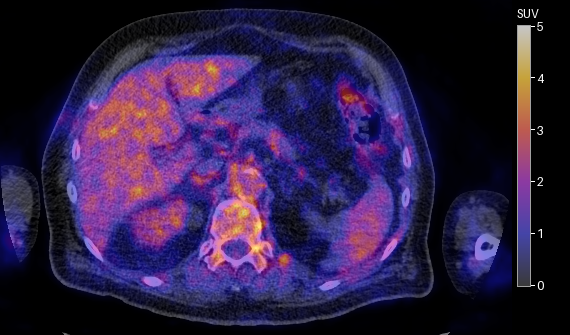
[18F]FDG PET/CT, transverse slice; fused image.
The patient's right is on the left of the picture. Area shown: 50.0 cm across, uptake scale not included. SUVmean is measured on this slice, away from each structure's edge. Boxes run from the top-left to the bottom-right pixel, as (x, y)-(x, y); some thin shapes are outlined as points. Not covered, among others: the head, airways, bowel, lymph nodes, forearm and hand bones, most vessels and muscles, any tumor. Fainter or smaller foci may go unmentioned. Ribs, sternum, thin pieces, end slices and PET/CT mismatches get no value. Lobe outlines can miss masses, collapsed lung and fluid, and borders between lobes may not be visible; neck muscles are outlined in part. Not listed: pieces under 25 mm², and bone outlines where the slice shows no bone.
The slice passes through the abdomen.
| Structure | Location | Uptake |
|---|---|---|
| left adrenal gland | (281, 181)-(293, 198) | - |
| right adrenal gland | (191, 176)-(210, 184) | - |
| right kidney | (132, 201)-(194, 243) | SUVmean about 2.3, similar to the liver |
| liver | (77, 54)-(259, 246) | SUVmean about 2.3 |
| pancreas | (238, 119)-(299, 158) | SUVmean about 1.6, below the liver |
| spleen | (308, 176)-(393, 269) | SUVmean about 1.9, below the liver |
| stomach | (200, 76)-(265, 126) and (283, 74)-(300, 98) | SUVmean about 1.3, below the liver |
| aorta | (232, 170)-(263, 198) | SUVmean about 2.4, similar to the liver |
| inferior vena cava | (195, 158)-(222, 173) | SUVmean about 1.2, below the liver |
| portal and splenic vein | (175, 142)-(200, 158) and (320, 185)-(348, 203) and (297, 168)-(313, 181) | - |
| left deep back muscles | (241, 270)-(310, 303) | SUVmean about 0.9 |
| right deep back muscles | (167, 265)-(230, 300) | SUVmean about 1.0 |
| left humerus | (475, 234)-(499, 260) | SUVmean about 0.9 |
| vertebra | (204, 199)-(267, 272) | SUVmean about 2.8 |
| right ribs | (73, 140)-(79, 158) and (67, 182)-(76, 201) and (84, 238)-(100, 258) and (200, 240)-(211, 253) and (143, 276)-(160, 285) | - |
| left ribs | (403, 148)-(410, 165) and (402, 187)-(408, 205) and (382, 239)-(396, 258) and (261, 242)-(271, 255) and (320, 280)-(339, 288) | - |